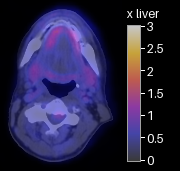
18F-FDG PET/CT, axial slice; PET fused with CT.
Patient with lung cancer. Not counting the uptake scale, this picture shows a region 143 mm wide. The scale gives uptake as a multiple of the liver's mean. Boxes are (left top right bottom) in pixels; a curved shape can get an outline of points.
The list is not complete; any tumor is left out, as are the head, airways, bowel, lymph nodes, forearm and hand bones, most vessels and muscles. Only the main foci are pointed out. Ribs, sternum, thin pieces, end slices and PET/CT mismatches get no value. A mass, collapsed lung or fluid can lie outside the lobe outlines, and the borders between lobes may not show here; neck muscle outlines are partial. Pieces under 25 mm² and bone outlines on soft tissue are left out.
Level of the middle cervical spine.
Cervical vertebrae (parts of two levels): (46 99 66 113) and outline 37,103 40,104 39,107 52,125 59,124 68,115 75,115 77,121 74,124 64,123 56,129 54,134 49,134 47,133 50,129 49,126 43,120 35,119 35,111 32,108 and (73 107 78 112) and (26 109 35 122).